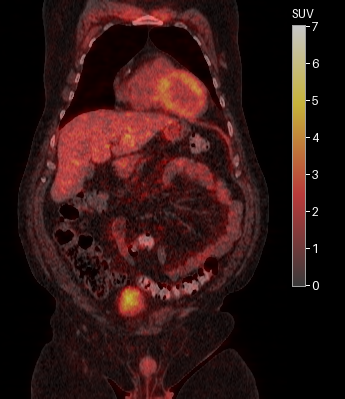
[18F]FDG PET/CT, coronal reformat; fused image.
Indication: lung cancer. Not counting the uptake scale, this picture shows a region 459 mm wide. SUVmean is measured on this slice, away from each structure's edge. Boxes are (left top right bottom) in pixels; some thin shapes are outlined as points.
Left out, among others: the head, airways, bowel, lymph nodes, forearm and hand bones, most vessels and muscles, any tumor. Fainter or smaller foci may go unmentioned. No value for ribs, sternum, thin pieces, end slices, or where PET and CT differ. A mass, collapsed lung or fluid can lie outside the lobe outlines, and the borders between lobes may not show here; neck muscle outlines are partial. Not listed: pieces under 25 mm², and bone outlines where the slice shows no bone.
The plane lies in the front part of the trunk.
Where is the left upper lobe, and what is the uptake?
Outline 155,28 179,28 184,30 195,41 206,64 213,86 213,93 217,97 218,104 211,96 206,84 196,74 180,63 168,51 158,48 150,36 150,32; SUVmean about 0.3.
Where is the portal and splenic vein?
At (112 139 117 141).
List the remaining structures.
Right ventricle: (129 56 175 110); SUVmean about 1.9
Right middle lobe: (63 62 125 119); SUVmean about 0.4
Gallbladder: (86 163 92 179)
Right lower lobe: (60 118 71 126)
Right atrium: (115 82 127 100)
Right ribs: (104 24 112 29) and (89 39 95 46) and (80 54 84 63) and (75 75 79 81) and (69 92 73 100) and (60 111 64 119) and (51 135 53 145)
Stomach: (164 120 189 141) and (116 154 142 177); SUVmean about 1.9
Pancreas: (136 159 144 169)
Sternum: (133 15 160 23)
Liver: (51 111 174 201); SUVmean about 2.2
Right upper lobe: (83 26 146 68); SUVmean about 0.3
Left ribs: (180 22 185 29) and (193 37 199 44) and (204 56 209 65) and (213 79 217 87) and (219 97 223 106) and (228 122 231 134)
Left ventricle: (171 75 203 113); SUVmean about 2.4
Urinary bladder: (126 307 131 312)
Myocardium: outline 175,69 190,71 203,82 208,106 201,117 185,119 164,108 160,98 161,84 169,73; SUVmean about 3.0
There is also increased uptake at (124 290 134 304) (peak SUV 5.4 in this picture).